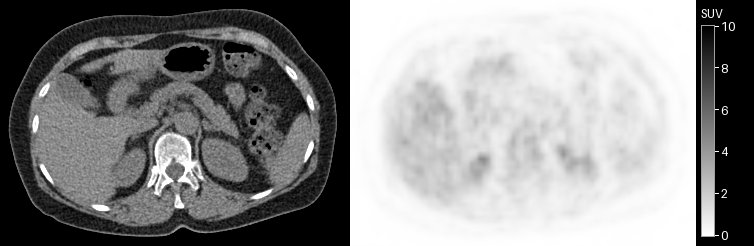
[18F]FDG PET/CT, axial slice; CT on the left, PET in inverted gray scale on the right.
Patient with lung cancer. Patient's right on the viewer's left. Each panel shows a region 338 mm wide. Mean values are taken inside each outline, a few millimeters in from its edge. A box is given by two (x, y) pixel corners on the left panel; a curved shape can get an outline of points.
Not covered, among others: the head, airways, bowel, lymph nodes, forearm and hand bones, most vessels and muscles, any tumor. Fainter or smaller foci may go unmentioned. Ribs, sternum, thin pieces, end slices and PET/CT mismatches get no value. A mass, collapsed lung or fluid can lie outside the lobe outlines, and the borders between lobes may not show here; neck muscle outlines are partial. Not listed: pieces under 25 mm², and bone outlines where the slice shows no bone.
Abdominal level.
| Structure | Location | Uptake |
|---|---|---|
| left adrenal | (203, 121)-(216, 130) | - |
| right adrenal | (132, 133)-(139, 140) | - |
| gallbladder | (54, 73)-(93, 106) | mean SUV 2.0 |
| left kidney | (201, 137)-(248, 181) | mean SUV 2.4 |
| right kidney | (112, 148)-(145, 186) | mean SUV 3.0 |
| liver | (38, 85)-(145, 201) and (81, 50)-(165, 73) | mean SUV 2.0 |
| pancreas | outline (181, 81) (200, 88) (215, 105) (220, 105) (236, 125) (237, 136) (217, 129) (190, 93) (177, 93) (162, 103) (147, 106) (155, 90) | mean SUV 1.2 |
| spleen | (268, 113)-(310, 183) | mean SUV 1.3 |
| stomach with its contents | (118, 44)-(214, 87) | mean SUV 0.5 |
| aorta | (174, 111)-(199, 133) | mean SUV 1.5 |
| IVC | (134, 116)-(157, 132) | - |
| portal or splenic vein | (146, 105)-(157, 110) and (192, 97)-(197, 106) | - |
| left paraspinal muscles | (184, 187)-(240, 217) | mean SUV 0.7 |
| right paraspinal muscles | (117, 191)-(173, 221) | mean SUV 0.8 |
| vertebrae (parts of two levels) | (155, 133)-(197, 193) and (175, 194)-(182, 207) | mean SUV 2.1 |
| right ribs | (40, 84)-(49, 95) and (34, 114)-(37, 130) and (40, 164)-(51, 181) and (148, 170)-(156, 186) and (92, 205)-(108, 210) | - |
| left ribs | (286, 65)-(296, 78) and (308, 94)-(313, 109) and (304, 141)-(313, 161) and (195, 166)-(202, 178) and (254, 188)-(273, 198) | - |
On PET there is increased uptake at (129, 158)-(135, 162), in or next to the right kidney (SUV up to 4.5 here).